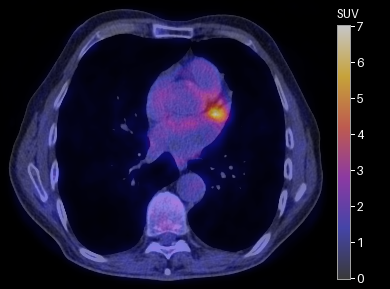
PET/CT with FDG, axial view; PET fused with CT.
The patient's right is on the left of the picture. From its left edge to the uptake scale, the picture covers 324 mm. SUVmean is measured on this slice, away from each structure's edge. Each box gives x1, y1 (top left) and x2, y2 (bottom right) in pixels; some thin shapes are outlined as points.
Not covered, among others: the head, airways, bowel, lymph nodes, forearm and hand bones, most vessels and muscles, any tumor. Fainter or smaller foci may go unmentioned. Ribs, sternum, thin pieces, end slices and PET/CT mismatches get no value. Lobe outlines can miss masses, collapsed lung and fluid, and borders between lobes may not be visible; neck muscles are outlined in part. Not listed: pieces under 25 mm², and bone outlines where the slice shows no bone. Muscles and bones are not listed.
Chest.
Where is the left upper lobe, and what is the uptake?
At x1=192 y1=38 x2=285 y2=148; SUVmean about 0.3.
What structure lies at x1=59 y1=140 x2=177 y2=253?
Right lower lobe, SUVmean about 0.3.
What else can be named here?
Right middle lobe: x1=58 y1=44 x2=175 y2=162; SUVmean about 0.3
Right ventricle: x1=187 y1=57 x2=223 y2=97; SUVmean about 1.8
Left atrium: x1=152 y1=120 x2=215 y2=157; SUVmean about 1.7
Right upper lobe: x1=90 y1=35 x2=189 y2=59
Left lower lobe: x1=189 y1=143 x2=283 y2=250; SUVmean about 0.3
Right atrium: x1=144 y1=71 x2=168 y2=119; SUVmean about 1.8
Aorta: x1=176 y1=172 x2=205 y2=202 and x1=169 y1=89 x2=194 y2=111; SUVmean about 1.6